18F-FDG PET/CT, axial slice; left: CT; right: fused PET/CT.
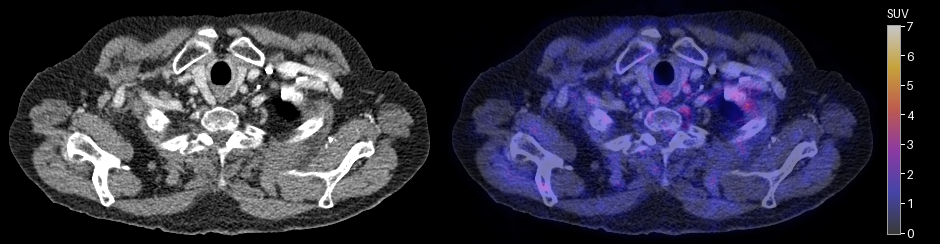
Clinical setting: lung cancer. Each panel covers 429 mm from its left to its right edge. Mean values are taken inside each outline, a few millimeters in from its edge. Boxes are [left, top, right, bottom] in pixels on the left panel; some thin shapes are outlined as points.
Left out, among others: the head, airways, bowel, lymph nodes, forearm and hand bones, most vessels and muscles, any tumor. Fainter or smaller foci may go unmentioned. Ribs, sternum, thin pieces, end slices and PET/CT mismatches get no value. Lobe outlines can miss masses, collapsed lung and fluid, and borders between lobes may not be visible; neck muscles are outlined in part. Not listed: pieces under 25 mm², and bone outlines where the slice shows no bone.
Level of the thoracic inlet.
[{"structure": "left upper lobe", "location": "[278, 101, 292, 115]"}, {"structure": "left thyroid lobe", "location": "[234, 66, 246, 90]"}, {"structure": "right thyroid lobe", "location": "[192, 65, 211, 99]", "uptake": "SUVmean about 1.1"}, {"structure": "left deep back muscles", "location": "[227, 150, 260, 183]", "uptake": "SUVmean about 1.0"}, {"structure": "right deep back muscles", "location": "[186, 152, 216, 182]", "uptake": "SUVmean about 1.1"}, {"structure": "left clavicle", "location": "[234, 38, 263, 65]", "uptake": "SUVmean about 1.2"}, {"structure": "right clavicle", "location": "[173, 41, 209, 73]", "uptake": "SUVmean about 1.1"}, {"structure": "left scapula", "location": "outline 360,141 370,141 373,153 352,163 331,192 332,204 321,206 319,201 326,182 313,173 302,174 336,168 343,155", "uptake": "SUVmean about 0.9"}, {"structure": "right scapula", "location": "[66, 132, 120, 205]", "uptake": "SUVmean about 1.1"}, {"structure": "sternum", "location": "[202, 29, 214, 36]"}, {"structure": "vertebrae (parts of two levels)", "location": "[201, 107, 237, 131] and outline 235,132 254,139 257,146 254,148 232,146 228,151 223,152 221,162 220,150 227,149 229,146 227,142 and [180, 133, 211, 154]", "uptake": "SUVmean about 1.3"}, {"structure": "right ribs", "location": "[147, 110, 168, 131] and [163, 135, 188, 149]"}, {"structure": "left ribs", "location": "[281, 87, 295, 101] and [293, 119, 322, 140] and [244, 126, 263, 140]"}]
There is a focus of increased uptake in the lower neck, left of the midline (peak SUV 3.3 in this picture), at [301, 102, 308, 110]. Focal uptake in the lower neck, left of the midline, next to the spine, at [238, 108, 245, 113]: peak SUV 3.0 in this picture.